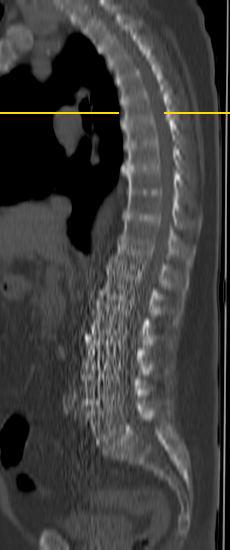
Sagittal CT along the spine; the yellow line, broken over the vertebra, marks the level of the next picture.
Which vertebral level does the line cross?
The line runs through the body of T6.
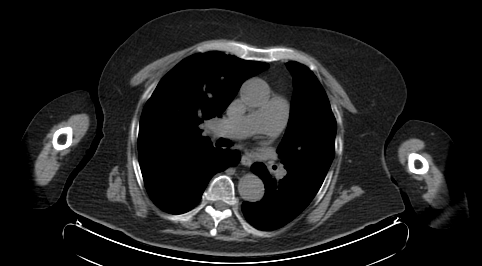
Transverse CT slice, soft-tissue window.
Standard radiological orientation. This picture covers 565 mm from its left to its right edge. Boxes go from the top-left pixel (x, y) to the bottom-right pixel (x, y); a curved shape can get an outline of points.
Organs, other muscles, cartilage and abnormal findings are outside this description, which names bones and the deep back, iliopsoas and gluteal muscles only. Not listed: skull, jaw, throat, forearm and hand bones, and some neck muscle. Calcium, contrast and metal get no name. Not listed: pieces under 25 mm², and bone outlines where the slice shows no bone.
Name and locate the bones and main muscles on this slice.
On this slice:
- Part of T5: (211, 229) to (215, 233)
- T6 vertebra: (207, 176) to (233, 204) and (205, 208) to (230, 225)
- Left 5th rib: (335, 138) to (341, 154)
- Left 6th rib: (316, 173) to (331, 203)
- Left 7th rib: (243, 223) to (255, 231)
- Right 5th rib: (131, 121) to (138, 140)
- Right 6th rib: (133, 160) to (142, 187)
- Right 7th rib: (172, 195) to (205, 219)
- Sternum: (242, 46) to (276, 61)
- Left humerus: (408, 153) to (428, 173)
- Right humerus: (52, 127) to (72, 149)
- Left deep back muscles: (219, 219) to (243, 236)
- Right deep back muscles: (190, 214) to (212, 229)